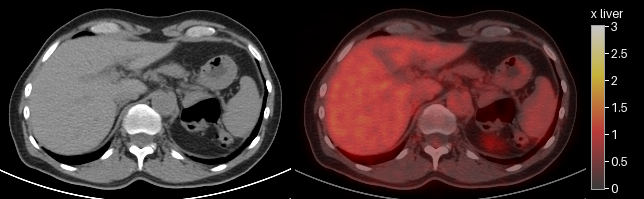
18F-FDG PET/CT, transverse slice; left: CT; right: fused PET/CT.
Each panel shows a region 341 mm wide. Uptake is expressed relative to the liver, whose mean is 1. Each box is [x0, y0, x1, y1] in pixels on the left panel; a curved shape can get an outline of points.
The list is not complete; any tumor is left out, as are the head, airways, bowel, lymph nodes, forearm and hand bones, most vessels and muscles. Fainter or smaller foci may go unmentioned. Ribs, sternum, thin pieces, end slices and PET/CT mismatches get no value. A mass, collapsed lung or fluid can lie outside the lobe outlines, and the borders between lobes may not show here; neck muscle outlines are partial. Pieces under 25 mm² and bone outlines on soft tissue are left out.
Level of the lung bases and upper abdomen.
| Structure | Location | Uptake |
|---|---|---|
| right adrenal | [117, 102, 125, 114] | - |
| liver | [30, 37, 174, 154] | mean uptake on this slice 1.0 times the whole liver's mean |
| lower lobe of the left lung | [232, 114, 262, 156] and [194, 158, 222, 163] and [264, 94, 266, 106] | - |
| lower lobe of the right lung | outline 104,146 107,147 101,155 78,164 63,163 48,152 66,157 83,156 98,151 | - |
| pancreas | [162, 66, 177, 73] | - |
| spleen | [222, 76, 262, 136] | about 0.7 x liver |
| stomach with its contents | [198, 55, 236, 90] | about 0.5 x liver |
| aorta | [152, 91, 175, 115] | about 0.8 x liver |
| IVC | [114, 89, 138, 102] | about 0.8 x liver |
| portal or splenic vein | [102, 70, 119, 79] | - |
| left paraspinal muscles | [145, 155, 202, 180] | about 0.3 x liver |
| right paraspinal muscles | [83, 154, 134, 178] | about 0.4 x liver |
| vertebrae (parts of two levels) | [129, 105, 158, 117] and [130, 146, 152, 169] | - |
| right ribs | [43, 43, 56, 60] and [25, 84, 30, 96] and [24, 107, 28, 118] and [30, 136, 37, 147] and [101, 149, 113, 159] and [61, 165, 75, 170] | - |
| left ribs | [249, 45, 260, 60] and [266, 81, 271, 91] and [264, 108, 268, 118] and [249, 136, 259, 147] and [171, 150, 183, 159] and [212, 165, 225, 170] | - |